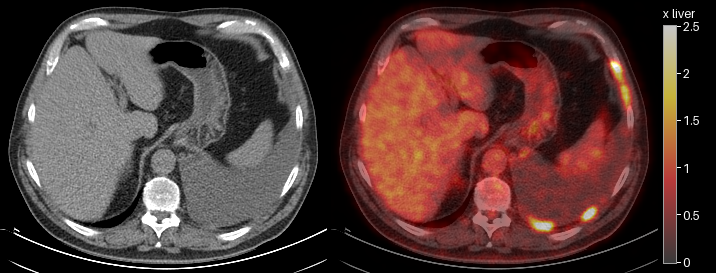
PET/CT with FDG, axial slice; CT on the left, PET fused with CT on the right.
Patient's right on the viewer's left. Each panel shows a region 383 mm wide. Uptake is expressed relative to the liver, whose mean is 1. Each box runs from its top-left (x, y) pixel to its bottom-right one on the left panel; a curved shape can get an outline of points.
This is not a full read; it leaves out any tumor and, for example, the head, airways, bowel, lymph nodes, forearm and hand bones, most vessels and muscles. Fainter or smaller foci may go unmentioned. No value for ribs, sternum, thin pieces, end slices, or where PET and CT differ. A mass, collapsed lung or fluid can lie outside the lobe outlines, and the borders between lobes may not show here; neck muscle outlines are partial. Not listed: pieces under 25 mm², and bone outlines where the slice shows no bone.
Lower chest and upper abdomen.
[{"structure": "right adrenal", "location": "(126, 158) to (132, 173)"}, {"structure": "liver", "location": "(31, 31) to (164, 218)", "uptake": "here 1.0 times the whole liver's mean"}, {"structure": "lower lobe of the right lung", "location": "outline (138, 196) (132, 211) (123, 220) (112, 226) (95, 225) (95, 223) (106, 221) (123, 213) (133, 204)"}, {"structure": "spleen", "location": "(227, 121) to (271, 166)", "uptake": "about 0.8 x liver"}, {"structure": "stomach with its contents", "location": "(149, 40) to (230, 145)", "uptake": "about 0.6 x liver"}, {"structure": "aorta", "location": "(151, 149) to (175, 173)", "uptake": "about 0.9 x liver"}, {"structure": "IVC", "location": "(130, 128) to (144, 139)"}, {"structure": "portal or splenic vein", "location": "(118, 89) to (126, 108)"}, {"structure": "left paraspinal muscles", "location": "(163, 229) to (207, 248)", "uptake": "about 0.4 x liver"}, {"structure": "right paraspinal muscles", "location": "(108, 226) to (154, 246)", "uptake": "about 0.4 x liver"}, {"structure": "vertebrae (parts of two levels)", "location": "(145, 177) to (178, 211) and (146, 204) to (166, 209) and (143, 213) to (155, 219) and (163, 214) to (177, 221) and (142, 218) to (177, 235)"}, {"structure": "right ribs", "location": "(47, 62) to (55, 73) and (29, 104) to (34, 121) and (27, 161) to (39, 186) and (65, 220) to (97, 235)"}, {"structure": "left ribs", "location": "(296, 107) to (301, 128) and (281, 168) to (297, 195) and (218, 227) to (249, 240)"}]
There is a focus of increased uptake in the lower chest or upper abdomen, left of the midline (peak above the display maximum of 2.5 x liver), at (252, 208) to (263, 219). Focal uptake in the lower chest or upper abdomen, left of the midline, at (203, 222) to (220, 230): peak above the display maximum of 2.5 x liver. A focus of increased uptake lies in the lower chest or upper abdomen, left of the midline, at (281, 63) to (289, 76); peak above the display maximum of 2.5 x liver.